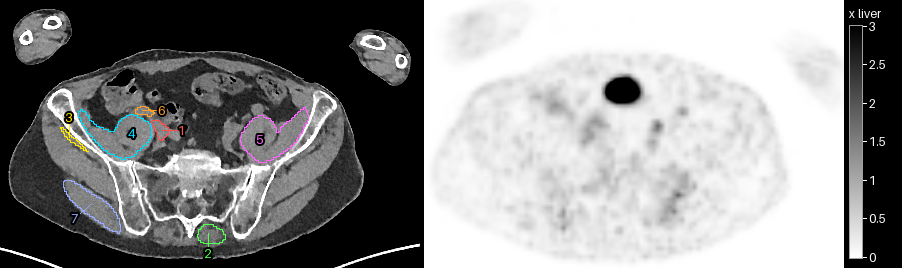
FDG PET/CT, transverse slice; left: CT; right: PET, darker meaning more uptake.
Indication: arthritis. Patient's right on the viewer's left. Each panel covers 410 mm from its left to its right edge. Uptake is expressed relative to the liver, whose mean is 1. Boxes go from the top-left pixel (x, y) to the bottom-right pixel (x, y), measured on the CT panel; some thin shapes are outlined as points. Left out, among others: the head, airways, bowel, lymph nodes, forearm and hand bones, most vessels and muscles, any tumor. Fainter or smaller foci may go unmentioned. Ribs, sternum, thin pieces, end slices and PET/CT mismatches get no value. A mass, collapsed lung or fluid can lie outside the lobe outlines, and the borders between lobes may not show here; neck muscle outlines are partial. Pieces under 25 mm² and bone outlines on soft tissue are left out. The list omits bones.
Pelvic level.
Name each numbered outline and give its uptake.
1: right iliac vein
2: left deep back muscles, mean uptake 0.2 times the liver's
3: right gluteus minimus
4: right iliopsoas, mean uptake 0.3 times the liver's
5: left iliopsoas, mean uptake 0.2 times the liver's
6: right iliac artery
7: right gluteus maximus, mean uptake 0.3 times the liver's
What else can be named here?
Left iliac artery: (252, 104) to (262, 114)
Left iliac vein: (224, 124) to (239, 142)
Right deep back muscles: (154, 221) to (183, 243); mean uptake 0.3 times the liver's
Left gluteus maximus: outline (311, 186) (316, 191) (299, 211) (270, 233) (257, 233) (261, 221) (272, 209); mean uptake 0.3 times the liver's
Left gluteus medius: outline (332, 124) (339, 126) (340, 140) (330, 163) (287, 196) (267, 205) (267, 192) (278, 175) (316, 151); mean uptake 0.2 times the liver's
Right gluteus medius: outline (46, 123) (59, 127) (78, 151) (105, 172) (113, 184) (113, 196) (100, 193) (55, 162) (44, 140); mean uptake 0.3 times the liver's
Further areas of uptake in the abdomen or pelvis: (181, 77) to (216, 103); peak above 3 times the liver's mean, the top of the scale.